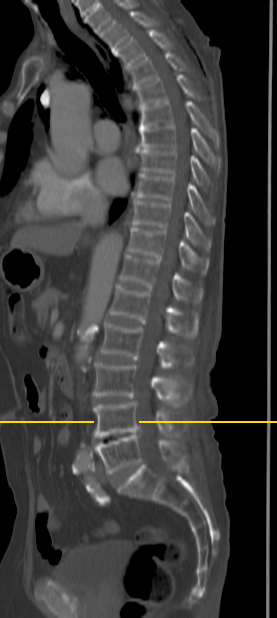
The yellow line on this side view shows where the following axial slice lies.
Level: L4.
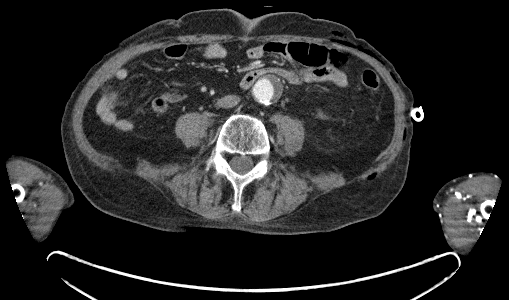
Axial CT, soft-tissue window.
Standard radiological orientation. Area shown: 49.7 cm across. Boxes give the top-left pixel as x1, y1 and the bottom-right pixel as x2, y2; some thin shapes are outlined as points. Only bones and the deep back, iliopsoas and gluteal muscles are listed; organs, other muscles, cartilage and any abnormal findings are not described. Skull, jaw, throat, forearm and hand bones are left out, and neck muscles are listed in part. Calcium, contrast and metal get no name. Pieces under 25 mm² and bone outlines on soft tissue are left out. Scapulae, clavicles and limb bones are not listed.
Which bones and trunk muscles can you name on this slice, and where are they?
[{"structure": "L4 vertebra", "location": "x1=212 y1=115 x2=268 y2=210"}, {"structure": "left deep back muscles", "location": "x1=246 y1=178 x2=307 y2=221"}, {"structure": "right deep back muscles", "location": "x1=169 y1=172 x2=230 y2=217"}, {"structure": "left psoas", "location": "x1=274 y1=115 x2=302 y2=153"}, {"structure": "right psoas", "location": "x1=178 y1=112 x2=211 y2=145"}]